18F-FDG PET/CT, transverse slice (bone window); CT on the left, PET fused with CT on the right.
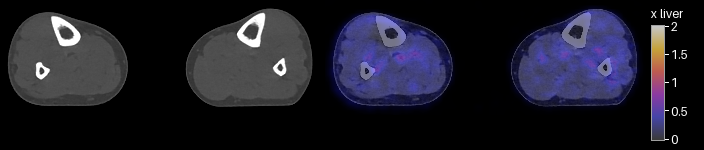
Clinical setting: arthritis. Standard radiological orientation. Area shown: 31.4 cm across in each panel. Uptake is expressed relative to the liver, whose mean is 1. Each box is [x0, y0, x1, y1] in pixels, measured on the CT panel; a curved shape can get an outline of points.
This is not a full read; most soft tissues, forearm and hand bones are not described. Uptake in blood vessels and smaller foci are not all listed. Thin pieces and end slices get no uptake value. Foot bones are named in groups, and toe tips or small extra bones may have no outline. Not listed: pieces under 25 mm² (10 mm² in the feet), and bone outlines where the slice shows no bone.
Lower legs.
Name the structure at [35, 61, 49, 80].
Right fibula.
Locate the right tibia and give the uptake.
At [50, 14, 80, 46]; mean uptake 0.1 times the liver's.
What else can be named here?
Left fibula: [273, 57, 287, 75]
Left tibia: [237, 11, 266, 47]; mean uptake 0.1 times the liver's